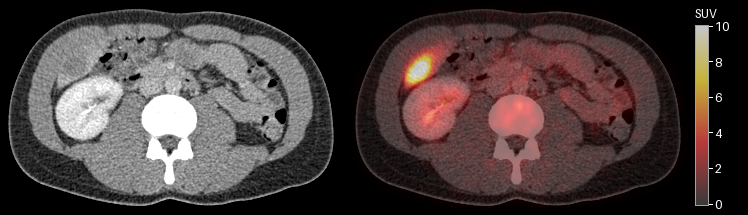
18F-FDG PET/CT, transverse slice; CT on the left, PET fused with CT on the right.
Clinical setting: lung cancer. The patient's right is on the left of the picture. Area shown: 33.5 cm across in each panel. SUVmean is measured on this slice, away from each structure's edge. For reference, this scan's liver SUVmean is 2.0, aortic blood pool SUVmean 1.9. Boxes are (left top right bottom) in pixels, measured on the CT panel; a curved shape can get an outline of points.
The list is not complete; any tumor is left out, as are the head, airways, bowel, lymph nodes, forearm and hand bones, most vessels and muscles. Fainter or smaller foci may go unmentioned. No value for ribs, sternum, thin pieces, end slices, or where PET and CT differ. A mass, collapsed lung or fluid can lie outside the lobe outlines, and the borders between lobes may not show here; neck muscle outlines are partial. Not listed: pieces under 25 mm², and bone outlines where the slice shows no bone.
The slice passes through the abdomen.
Right kidney (55 76 122 138): SUVmean 2.5, above the liver. Liver: (80 41 105 69) and (57 73 70 87). Aorta: (165 78 180 92). Inferior vena cava, (140 79 162 95), SUVmean 1.2, below the liver. Left deep back muscles (177 150 245 191): SUVmean 0.7. The right deep back muscles are at (92 150 162 192), SUVmean 0.7. Left psoas, (194 96 234 143), SUVmean 0.8. The right psoas is at (106 95 144 141), SUVmean 0.9. The vertebrae (parts of two levels) are at (141 95 196 157) and (146 139 159 157) and (152 147 165 158) and (172 149 187 158) and (165 158 173 183), SUVmean 2.9.
On PET there is increased uptake at (78 111 86 120) and (94 99 101 105), in or next to the right kidney (highest among them: peak SUV 4.6 in this picture).
There is also increased uptake at (58 52 87 85) (peak above SUV 10, the top of the scale).